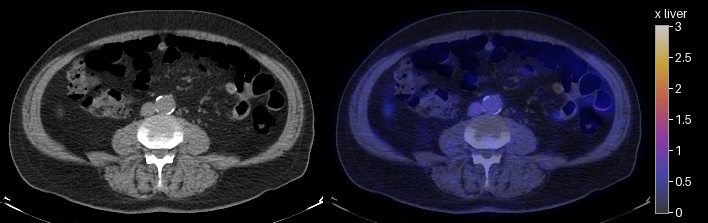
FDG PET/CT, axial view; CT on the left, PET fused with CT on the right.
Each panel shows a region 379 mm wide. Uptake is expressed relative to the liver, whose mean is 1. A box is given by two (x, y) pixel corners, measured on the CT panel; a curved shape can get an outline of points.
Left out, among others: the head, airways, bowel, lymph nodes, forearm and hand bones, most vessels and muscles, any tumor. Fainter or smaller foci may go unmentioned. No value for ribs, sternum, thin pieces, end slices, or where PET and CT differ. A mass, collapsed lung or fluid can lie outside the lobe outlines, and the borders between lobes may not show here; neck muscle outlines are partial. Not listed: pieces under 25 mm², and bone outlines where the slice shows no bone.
Abdomen.
| Structure | Location | Uptake |
|---|---|---|
| aorta | (155, 95)-(174, 112) | mean uptake 0.7 times the liver's |
| inferior vena cava | (141, 102)-(154, 114) | - |
| left deep back muscles | (165, 162)-(213, 197) | mean uptake 0.3 times the liver's |
| right deep back muscles | (106, 165)-(155, 197) | mean uptake 0.3 times the liver's |
| left psoas | (184, 123)-(207, 153) | mean uptake 0.4 times the liver's |
| right psoas | (112, 123)-(137, 154) | mean uptake 0.4 times the liver's |
| vertebra | (138, 118)-(181, 148) and (147, 156)-(172, 176) | - |